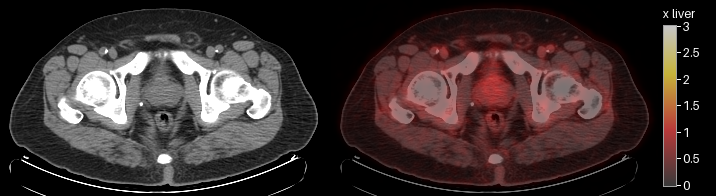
[18F]FDG PET/CT, axial view; left: CT; right: fused PET/CT.
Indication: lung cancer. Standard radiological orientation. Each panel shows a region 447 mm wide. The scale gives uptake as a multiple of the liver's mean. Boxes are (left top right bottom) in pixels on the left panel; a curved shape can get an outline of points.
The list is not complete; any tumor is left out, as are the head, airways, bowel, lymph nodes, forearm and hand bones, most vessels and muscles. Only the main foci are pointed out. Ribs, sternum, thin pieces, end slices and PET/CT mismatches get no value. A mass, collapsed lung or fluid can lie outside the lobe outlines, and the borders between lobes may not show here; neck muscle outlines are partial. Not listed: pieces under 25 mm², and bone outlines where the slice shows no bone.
Pelvic level.
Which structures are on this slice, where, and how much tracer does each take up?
[{"structure": "bladder", "location": "(151 63 168 76)", "uptake": "up to 1.0 x liver"}, {"structure": "left femoral artery", "location": "(215 45 222 52)"}, {"structure": "right femoral artery", "location": "(99 47 107 54)"}, {"structure": "left femoral vein", "location": "(206 46 214 57)"}, {"structure": "right femoral vein", "location": "(108 49 117 58)"}, {"structure": "left gluteus maximus", "location": "(185 113 280 163)", "uptake": "about 0.3 x liver"}, {"structure": "right gluteus maximus", "location": "(49 119 143 166)", "uptake": "about 0.3 x liver"}, {"structure": "right gluteus medius", "location": "(45 83 59 112)", "uptake": "about 0.4 x liver"}, {"structure": "left iliopsoas muscle", "location": "(221 51 248 76)", "uptake": "about 0.3 x liver"}, {"structure": "right iliopsoas muscle", "location": "(81 52 104 66)", "uptake": "about 0.4 x liver"}, {"structure": "left acetabulum, superior pubic ramus and ischium", "location": "outline 172,51 183,52 196,64 210,72 205,92 228,105 215,120 208,122 201,117 199,73 196,70 190,74 183,72 173,59 166,55", "uptake": "about 0.5 x liver"}, {"structure": "right acetabulum, superior pubic ramus and ischium", "location": "outline 139,53 147,53 149,59 140,72 129,74 124,79 126,121 118,123 95,109 119,97 119,86 110,72 125,66", "uptake": "about 0.5 x liver"}, {"structure": "coccyx or lowest sacrum", "location": "(158 155 170 163)"}, {"structure": "left femur", "location": "(211 69 270 118)", "uptake": "about 0.2 x liver"}, {"structure": "right femur", "location": "(75 71 115 107) and (59 98 82 122)", "uptake": "about 0.3 x liver"}]